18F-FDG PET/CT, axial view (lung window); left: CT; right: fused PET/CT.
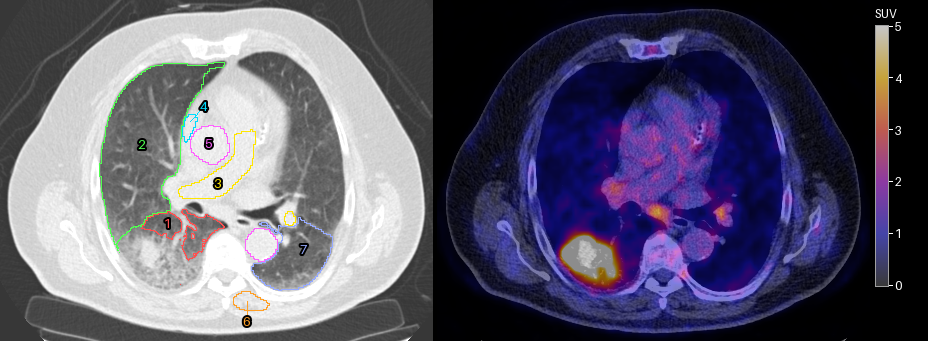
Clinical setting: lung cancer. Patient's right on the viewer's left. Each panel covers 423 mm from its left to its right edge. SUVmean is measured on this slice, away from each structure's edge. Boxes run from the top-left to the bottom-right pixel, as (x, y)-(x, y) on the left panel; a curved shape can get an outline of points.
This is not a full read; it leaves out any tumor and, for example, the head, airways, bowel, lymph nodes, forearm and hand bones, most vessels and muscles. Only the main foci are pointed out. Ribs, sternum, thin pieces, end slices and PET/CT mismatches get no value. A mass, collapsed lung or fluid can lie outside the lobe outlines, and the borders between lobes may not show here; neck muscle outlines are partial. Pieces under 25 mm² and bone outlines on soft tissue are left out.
Thoracic level.
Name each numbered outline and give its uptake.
1: right lower lobe, SUVmean 0.9
2: right upper lobe, SUVmean 0.8
3: pulmonary artery, SUVmean 1.5
4: right atrium
5: aorta, SUVmean 1.5
6: left deep back muscles, SUVmean 0.6
7: left lower lobe, SUVmean 0.8
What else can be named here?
Right middle lobe: (202, 68)-(221, 88)
Left upper lobe: (238, 51)-(344, 235); SUVmean 0.7
Myocardium: (268, 102)-(280, 119)
Right ventricle: (211, 86)-(257, 133); SUVmean 1.1
Right deep back muscles: (184, 291)-(220, 310); SUVmean 0.6
Left scapula: outline (380, 208) (383, 209) (383, 219) (380, 226) (372, 232) (367, 247) (347, 262) (348, 256) (359, 252) (365, 246) (367, 235) (373, 226) (372, 217)
Right scapula: outline (63, 221) (72, 224) (81, 242) (85, 258) (98, 270) (109, 273) (112, 276) (111, 280) (97, 272) (83, 259) (76, 239) (60, 227)
Sternum: (199, 41)-(232, 59)
Vertebrae (parts of three levels): (207, 236)-(244, 272) and (231, 277)-(243, 284) and (210, 279)-(220, 285) and (208, 282)-(246, 296) and (222, 299)-(229, 307)
Right ribs: (91, 159)-(99, 198) and outline (100, 223) (128, 280) (106, 252) (99, 233) and outline (205, 265) (210, 274) (199, 288) (187, 295) (177, 298) (171, 297) (171, 295) (193, 285) (202, 276)
Left ribs: (335, 114)-(345, 154) and (344, 184)-(353, 224) and outline (246, 265) (258, 283) (281, 293) (303, 291) (326, 272) (326, 278) (310, 294) (297, 298) (272, 298) (260, 293) (243, 275)
Increased uptake in the chest, right of the midline, next to the right lower lobe covers (123, 233)-(183, 285) (peak above SUV 5, the top of the scale). A focus of increased uptake lies in the chest, near the midline, next to the right lower lobe, at (214, 207)-(224, 217); peak SUV 3.8 in this picture.